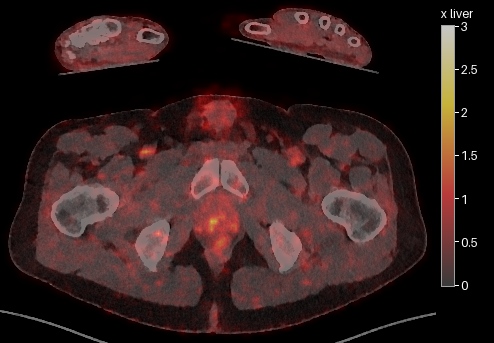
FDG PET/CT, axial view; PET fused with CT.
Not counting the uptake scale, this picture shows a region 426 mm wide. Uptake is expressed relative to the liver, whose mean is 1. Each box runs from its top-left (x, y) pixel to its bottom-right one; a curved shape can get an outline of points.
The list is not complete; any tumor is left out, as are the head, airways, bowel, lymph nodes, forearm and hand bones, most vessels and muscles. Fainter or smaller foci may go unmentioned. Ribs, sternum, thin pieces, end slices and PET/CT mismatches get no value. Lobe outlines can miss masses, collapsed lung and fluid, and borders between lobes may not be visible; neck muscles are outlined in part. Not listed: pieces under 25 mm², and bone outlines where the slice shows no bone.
Pelvic level.
Anatomy and uptake:
- Left gluteus maximus: (235, 240) to (390, 309); mean uptake 0.3 times the liver's
- Right gluteus maximus: (40, 234) to (199, 304); mean uptake 0.2 times the liver's
- Left iliopsoas: (311, 159) to (339, 184); mean uptake 0.3 times the liver's
- Right iliopsoas: (101, 156) to (132, 182); mean uptake 0.3 times the liver's
- Left ischium: (270, 222) to (301, 270); mean uptake 0.3 times the liver's
- Left pubic bone: (221, 159) to (247, 198); mean uptake 0.4 times the liver's
- Right ischium: (135, 221) to (169, 270); mean uptake 0.4 times the liver's
- Right pubic bone: (190, 159) to (218, 200); mean uptake 0.5 times the liver's
- Left femur: (322, 188) to (386, 243); mean uptake 0.1 times the liver's
- Right femur: (50, 185) to (118, 237); mean uptake 0.1 times the liver's